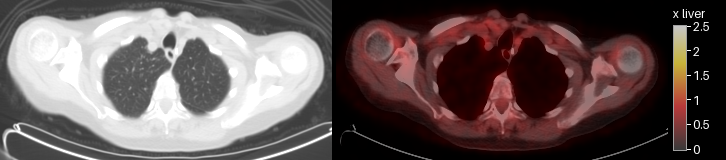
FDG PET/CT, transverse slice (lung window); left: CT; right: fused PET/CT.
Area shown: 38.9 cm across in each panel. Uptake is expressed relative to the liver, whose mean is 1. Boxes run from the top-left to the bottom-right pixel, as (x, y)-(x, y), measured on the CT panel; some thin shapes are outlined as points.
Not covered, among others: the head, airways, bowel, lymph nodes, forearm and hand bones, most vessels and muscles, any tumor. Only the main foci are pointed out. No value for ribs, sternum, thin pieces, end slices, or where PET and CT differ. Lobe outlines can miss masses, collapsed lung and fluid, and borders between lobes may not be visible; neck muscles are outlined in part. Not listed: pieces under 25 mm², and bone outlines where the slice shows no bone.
Lower neck and top of the chest.
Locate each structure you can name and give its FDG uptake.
Structures:
Left lower lobe: (186, 107)-(206, 115)
Left upper lobe: (172, 38)-(230, 112); mean uptake 0.2 times the liver's
Right upper lobe: (102, 37)-(171, 118); mean uptake 0.2 times the liver's
Left thyroid lobe: (178, 24)-(185, 35)
Right thyroid lobe: (160, 22)-(173, 35)
Left deep back muscles: (170, 119)-(187, 131)
Right deep back muscles: (144, 118)-(162, 131)
Left clavicle: (218, 27)-(245, 48)
Right clavicle: (95, 20)-(123, 36)
Left humerus: (281, 47)-(306, 74)
Right humerus: (29, 30)-(57, 60); mean uptake 0.2 times the liver's
Left scapula: outline (261, 57) (276, 65) (281, 74) (262, 75) (258, 81) (258, 93) (261, 96) (272, 86) (282, 86) (283, 89) (262, 100) (249, 115) (234, 125) (223, 124) (240, 107) (246, 88) (258, 81) (256, 68); mean uptake 0.4 times the liver's
Right scapula: outline (72, 40) (80, 47) (80, 87) (98, 109) (106, 113) (103, 116) (98, 116) (94, 107) (77, 89) (59, 77) (58, 72) (64, 64) (52, 63) (57, 51) (67, 47); mean uptake 0.5 times the liver's
Vertebrae (parts of three levels): (159, 73)-(172, 81) and (154, 83)-(175, 99) and (144, 104)-(188, 119); mean uptake 0.6 times the liver's
Right ribs: (122, 31)-(135, 45) and (98, 57)-(106, 67) and (98, 82)-(102, 93) and (148, 102)-(153, 110) and (106, 109)-(119, 118)
Left ribs: (210, 42)-(220, 55) and (229, 69)-(235, 77) and (229, 90)-(235, 96) and (177, 100)-(190, 116) and (211, 108)-(224, 117)